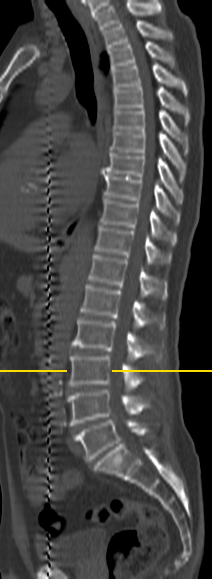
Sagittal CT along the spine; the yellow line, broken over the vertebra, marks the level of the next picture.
The line crosses the L3 vertebral body.
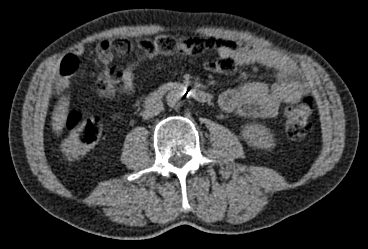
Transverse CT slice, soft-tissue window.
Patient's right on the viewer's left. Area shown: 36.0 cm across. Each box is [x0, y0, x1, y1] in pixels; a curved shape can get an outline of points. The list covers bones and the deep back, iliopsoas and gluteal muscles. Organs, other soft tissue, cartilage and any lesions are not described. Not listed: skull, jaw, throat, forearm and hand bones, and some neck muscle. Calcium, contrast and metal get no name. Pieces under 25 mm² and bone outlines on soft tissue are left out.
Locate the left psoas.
At [207, 121, 241, 159].
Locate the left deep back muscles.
At [190, 169, 261, 219].
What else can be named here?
Right deep back muscles: [108, 180, 180, 221]
L3 vertebra: outline 168,117 183,117 192,123 198,135 198,150 209,160 203,164 199,162 197,168 186,172 187,208 184,208 181,182 173,171 166,174 157,170 144,171 128,179 131,174 153,167 156,162 154,129
Right psoas: [122, 128, 149, 167]